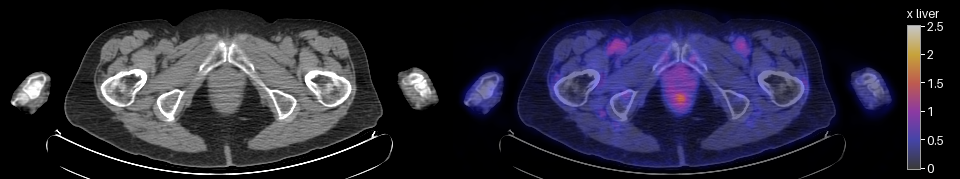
PET/CT with FDG, axial slice; left: CT; right: fused PET/CT.
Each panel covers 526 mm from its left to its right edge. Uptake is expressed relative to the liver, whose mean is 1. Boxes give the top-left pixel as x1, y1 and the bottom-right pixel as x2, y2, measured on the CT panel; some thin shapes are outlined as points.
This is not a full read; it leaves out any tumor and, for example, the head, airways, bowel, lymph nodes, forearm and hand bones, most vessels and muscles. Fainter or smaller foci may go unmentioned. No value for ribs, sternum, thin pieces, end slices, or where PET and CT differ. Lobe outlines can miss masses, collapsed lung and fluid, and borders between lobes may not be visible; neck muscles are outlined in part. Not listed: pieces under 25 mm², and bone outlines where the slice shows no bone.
Pelvis.
Left gluteus maximus x1=251 y1=110 x2=343 y2=150: mean uptake 0.3 times the liver's. Right gluteus maximus, x1=116 y1=110 x2=204 y2=151, mean uptake 0.3 times the liver's. Left iliopsoas, x1=300 y1=48 x2=317 y2=67, mean uptake 0.3 times the liver's. Right iliopsoas, x1=133 y1=48 x2=154 y2=67, mean uptake 0.4 times the liver's. Left ischium and pubic bone outline 233,41 252,64 259,81 268,89 281,91 296,101 286,118 279,118 273,100 258,82 228,60 228,47: mean uptake 0.4 times the liver's. The right ischium is at x1=157 y1=89 x2=182 y2=121, mean uptake 0.4 times the liver's. Right pubic bone x1=199 y1=41 x2=226 y2=74: mean uptake 0.5 times the liver's. Left femur, x1=305 y1=70 x2=350 y2=106, mean uptake 0.1 times the liver's. Right femur, x1=101 y1=69 x2=146 y2=106, mean uptake 0.2 times the liver's.